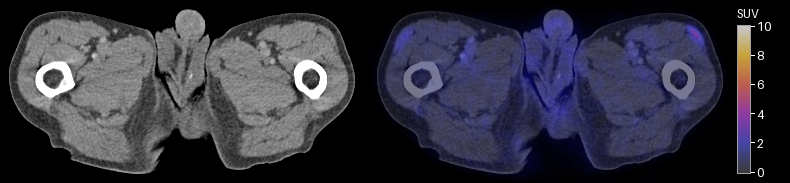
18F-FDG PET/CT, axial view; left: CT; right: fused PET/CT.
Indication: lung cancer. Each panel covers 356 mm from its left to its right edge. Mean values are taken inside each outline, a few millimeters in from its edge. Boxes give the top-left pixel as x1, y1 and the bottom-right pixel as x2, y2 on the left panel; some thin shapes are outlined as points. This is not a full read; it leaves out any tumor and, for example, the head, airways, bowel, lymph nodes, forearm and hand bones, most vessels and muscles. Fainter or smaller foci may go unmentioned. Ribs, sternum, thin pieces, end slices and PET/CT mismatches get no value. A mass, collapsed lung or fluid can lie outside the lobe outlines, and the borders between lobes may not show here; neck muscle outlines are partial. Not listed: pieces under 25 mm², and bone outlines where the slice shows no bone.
Upper thighs.
Anatomy and uptake:
- Left gluteus maximus: x1=245 y1=104 x2=311 y2=151; SUVmean 0.7
- Right gluteus maximus: x1=55 y1=104 x2=126 y2=156; SUVmean 0.6
- Left femur: x1=294 y1=60 x2=326 y2=99; SUVmean 0.6
- Right femur: x1=35 y1=61 x2=74 y2=97; SUVmean 0.7